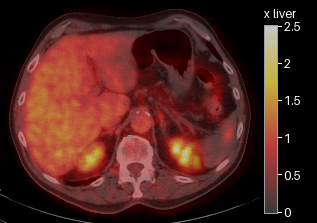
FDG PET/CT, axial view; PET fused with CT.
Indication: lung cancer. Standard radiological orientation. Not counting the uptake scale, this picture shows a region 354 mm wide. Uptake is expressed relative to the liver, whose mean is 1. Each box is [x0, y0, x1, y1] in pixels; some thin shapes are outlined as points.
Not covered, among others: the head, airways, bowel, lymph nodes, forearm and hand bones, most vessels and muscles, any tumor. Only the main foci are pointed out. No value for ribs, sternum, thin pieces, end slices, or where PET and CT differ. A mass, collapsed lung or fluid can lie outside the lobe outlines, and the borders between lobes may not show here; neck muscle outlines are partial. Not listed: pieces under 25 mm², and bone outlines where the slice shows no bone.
Abdomen.
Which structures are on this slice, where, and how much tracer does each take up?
| Structure | Location | Uptake |
|---|---|---|
| left adrenal gland | [158, 113, 165, 131] | - |
| right adrenal gland | [101, 128, 114, 135] | - |
| left kidney | [170, 139, 192, 165] | mean uptake 1.9 times the liver's |
| right kidney | [78, 143, 104, 172] | mean uptake 1.6 times the liver's |
| liver | [24, 30, 148, 174] | here 1.0 times the whole liver's mean |
| right lower lobe | [74, 181, 83, 184] | - |
| left upper lobe | [209, 44, 219, 57] | - |
| spleen | [199, 115, 235, 167] | - |
| stomach | [131, 29, 194, 98] | mean uptake 0.3 times the liver's |
| aorta | [131, 112, 152, 132] | mean uptake 0.9 times the liver's |
| inferior vena cava | [102, 111, 119, 127] | mean uptake 1.0 times the liver's |
| portal and splenic vein | [93, 85, 100, 95] | - |
| left deep back muscles | [143, 176, 193, 198] | mean uptake 0.4 times the liver's |
| right deep back muscles | [79, 180, 130, 201] | mean uptake 0.4 times the liver's |
| vertebrae (parts of two levels) | [117, 135, 154, 183] and outline 142,174 144,174 147,179 142,180 138,185 141,196 134,197 134,185 129,181 124,181 124,178 128,175 136,181 | mean uptake 0.6 times the liver's |
| right ribs | [28, 56, 37, 71] and [18, 92, 24, 105] and [18, 131, 25, 146] and [43, 174, 57, 183] and [91, 178, 103, 186] | - |
| left ribs | [223, 63, 232, 73] and [233, 88, 239, 98] and [237, 123, 242, 137] and [216, 160, 228, 170] and [175, 176, 192, 181] | - |
Increased uptake in or close to the left kidney lies at [174, 146, 178, 151] and [182, 149, 188, 161]; highest among them: peak over 2.5 x liver, where the scale ends. Increased uptake in or close to the right kidney lies at [89, 157, 92, 161]; peak uptake 2.2 times the liver's mean.